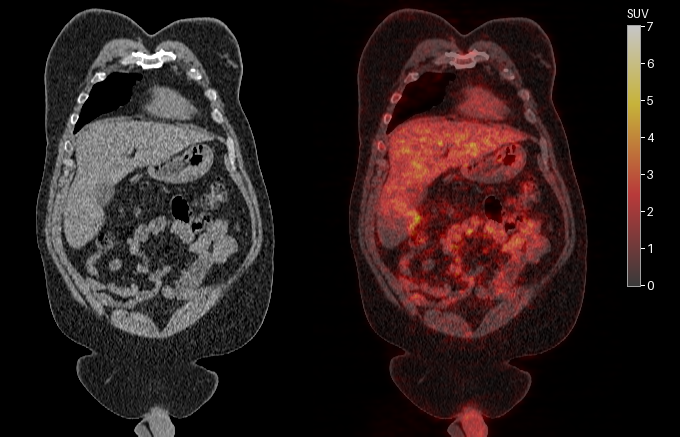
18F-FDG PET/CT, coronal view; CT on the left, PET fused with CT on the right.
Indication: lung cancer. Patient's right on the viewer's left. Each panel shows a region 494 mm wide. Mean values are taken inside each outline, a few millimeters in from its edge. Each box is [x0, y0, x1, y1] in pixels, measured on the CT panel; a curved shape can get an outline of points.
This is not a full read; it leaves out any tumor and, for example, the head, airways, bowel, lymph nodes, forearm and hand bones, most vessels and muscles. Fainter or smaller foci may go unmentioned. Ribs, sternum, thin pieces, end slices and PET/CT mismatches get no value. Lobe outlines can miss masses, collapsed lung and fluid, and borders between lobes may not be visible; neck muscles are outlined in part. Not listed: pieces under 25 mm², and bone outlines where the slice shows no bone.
The plane lies in the front part of the trunk.
Gallbladder, [94, 184, 114, 205], SUVmean 1.8. Liver, outline 107,118 123,120 124,122 156,122 157,124 168,124 176,128 195,129 203,133 209,140 186,145 180,151 168,158 159,160 156,164 135,166 114,185 112,183 98,183 93,188 93,196 95,197 95,202 100,204 104,212 103,222 92,239 81,247 70,247 63,232 63,206 77,170 75,155 77,135 90,124, SUVmean 2.4 outside the focus. Right middle lobe outline 133,79 134,82 129,88 129,97 126,102 119,104 114,110 99,113 74,132 77,118 82,112 82,107 91,90 111,86 112,84 126,83: SUVmean 0.4. Right upper lobe at [92, 73, 140, 89]. Stomach, [146, 144, 213, 181], SUVmean 1.7. The right ventricle is at [149, 86, 195, 121], SUVmean 1.9. Sternum at [140, 51, 162, 68]. The right ribs are at [91, 71, 103, 82] and [77, 92, 87, 102] and [70, 114, 77, 123] and [64, 143, 73, 151]. The left rib is at [214, 92, 215, 98].
A focus of increased uptake lies at the edge of the liver, at [102, 216, 106, 222]; peak SUV 4.9 in this picture.